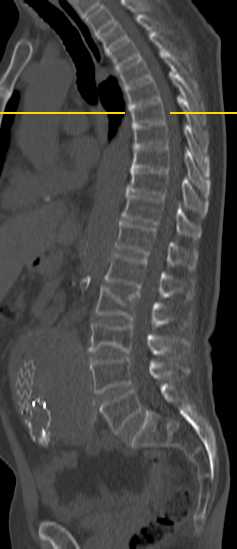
Sagittal CT along the spine; the yellow line, broken over the vertebra, marks the level of the next picture.
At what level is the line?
The line crosses the T7 vertebral body.
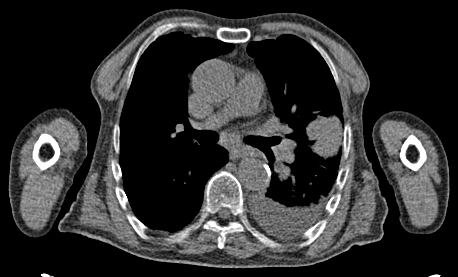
Axial CT, soft-tissue window.
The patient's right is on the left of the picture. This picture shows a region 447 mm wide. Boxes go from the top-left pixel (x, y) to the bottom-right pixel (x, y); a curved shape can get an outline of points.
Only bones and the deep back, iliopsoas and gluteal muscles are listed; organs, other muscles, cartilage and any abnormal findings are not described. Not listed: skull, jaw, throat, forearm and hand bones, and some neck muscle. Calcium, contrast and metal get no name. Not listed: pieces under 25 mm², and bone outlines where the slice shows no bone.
[{"structure": "part of T6", "location": "(219, 237) to (224, 248)"}, {"structure": "T7 vertebra", "location": "(206, 172) to (241, 214) and (203, 221) to (242, 236)"}, {"structure": "left 3rd rib", "location": "(313, 43) to (337, 80)"}, {"structure": "left 4th rib", "location": "(343, 126) to (350, 156)"}, {"structure": "left 5th rib", "location": "(337, 169) to (347, 188)"}, {"structure": "left 6th rib", "location": "(326, 195) to (339, 213)"}, {"structure": "left 7th rib", "location": "(300, 221) to (324, 245)"}, {"structure": "left 8th rib", "location": "(239, 210) to (274, 246)"}, {"structure": "right 3rd rib", "location": "(128, 34) to (156, 83)"}, {"structure": "right 4th rib", "location": "(114, 126) to (119, 151)"}, {"structure": "right 5th rib", "location": "(112, 162) to (121, 180)"}, {"structure": "right 6th rib", "location": "(117, 188) to (126, 207)"}, {"structure": "right 7th rib", "location": "(129, 216) to (146, 237)"}, {"structure": "sternum", "location": "(217, 27) to (250, 42)"}, {"structure": "left humerus", "location": "(400, 136) to (426, 170)"}, {"structure": "right humerus", "location": "(33, 134) to (59, 170)"}, {"structure": "left deep back muscles", "location": "(228, 234) to (258, 253)"}, {"structure": "right deep back muscles", "location": "(189, 231) to (216, 247)"}]